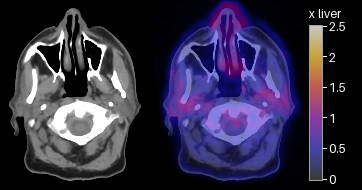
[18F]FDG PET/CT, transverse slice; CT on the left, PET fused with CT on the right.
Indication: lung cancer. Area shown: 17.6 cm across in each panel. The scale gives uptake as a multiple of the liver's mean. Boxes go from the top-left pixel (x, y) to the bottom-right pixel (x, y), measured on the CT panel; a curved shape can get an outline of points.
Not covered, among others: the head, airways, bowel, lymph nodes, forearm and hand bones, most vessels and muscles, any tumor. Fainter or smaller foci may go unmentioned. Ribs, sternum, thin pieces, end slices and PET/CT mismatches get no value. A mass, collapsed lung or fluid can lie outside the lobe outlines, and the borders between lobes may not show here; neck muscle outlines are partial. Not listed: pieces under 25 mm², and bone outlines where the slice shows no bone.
Level of the upper cervical spine.
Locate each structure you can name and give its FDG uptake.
Cervical vertebrae (parts of two levels): outline (78, 102) (104, 109) (106, 118) (109, 115) (117, 116) (99, 133) (81, 144) (59, 135) (55, 128) (49, 126) (57, 113) (64, 132) (73, 136) (89, 134) (94, 126) (95, 116) (90, 110) (83, 106) (74, 106) (58, 111) and (75, 107) to (84, 117).